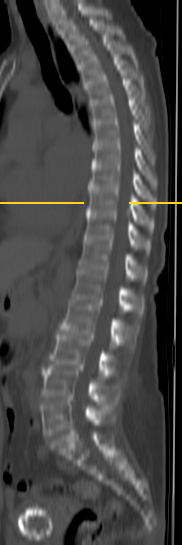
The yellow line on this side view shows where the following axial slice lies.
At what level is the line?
The line runs through the body of T10.
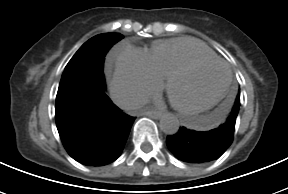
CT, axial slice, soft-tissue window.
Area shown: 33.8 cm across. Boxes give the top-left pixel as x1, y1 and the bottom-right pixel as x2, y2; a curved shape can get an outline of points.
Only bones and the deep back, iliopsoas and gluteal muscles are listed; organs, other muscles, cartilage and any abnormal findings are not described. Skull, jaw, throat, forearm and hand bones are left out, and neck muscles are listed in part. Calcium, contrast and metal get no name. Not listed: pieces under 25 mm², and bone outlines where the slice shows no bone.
Part of T9: x1=143 y1=168 x2=148 y2=175. T10 vertebra: x1=126 y1=119 x2=165 y2=164. Left 5th rib at x1=217 y1=47 x2=235 y2=64. Left 6th rib at x1=237 y1=73 x2=244 y2=85. Left 7th rib: x1=241 y1=92 x2=246 y2=106. The left 8th rib is at x1=235 y1=117 x2=239 y2=133. Left 9th rib at x1=207 y1=152 x2=228 y2=169. Left 10th rib at x1=166 y1=154 x2=183 y2=167. The right 5th rib is at x1=56 y1=48 x2=75 y2=74. Right 6th rib: x1=50 y1=84 x2=57 y2=100. The right 7th rib is at x1=49 y1=106 x2=54 y2=118. Right 8th rib: x1=52 y1=126 x2=59 y2=142. The right 9th rib is at x1=68 y1=157 x2=88 y2=171. The right 10th rib is at x1=114 y1=153 x2=126 y2=164. The sternum is at x1=138 y1=30 x2=148 y2=36. The left deep back muscles are at x1=149 y1=162 x2=183 y2=176. Right deep back muscles at x1=113 y1=162 x2=142 y2=174.